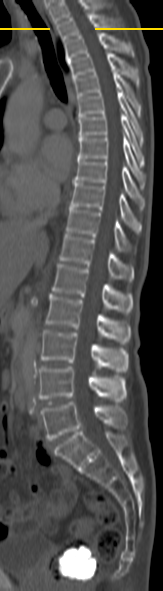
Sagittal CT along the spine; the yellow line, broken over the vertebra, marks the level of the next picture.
The slice is at T2.
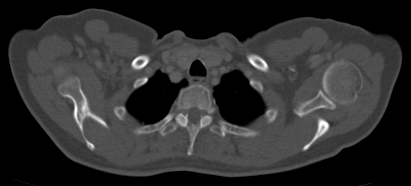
Transverse CT slice, bone window.
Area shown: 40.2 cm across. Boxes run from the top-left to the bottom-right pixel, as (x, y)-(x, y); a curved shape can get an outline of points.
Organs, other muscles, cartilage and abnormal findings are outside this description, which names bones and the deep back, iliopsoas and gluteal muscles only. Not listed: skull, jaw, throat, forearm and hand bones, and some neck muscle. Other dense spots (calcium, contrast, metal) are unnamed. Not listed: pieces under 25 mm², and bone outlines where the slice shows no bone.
The T2 vertebra is at (177, 85)-(210, 109) and (180, 121)-(210, 153). Part of T3 at (160, 124)-(176, 135) and (210, 125)-(224, 135) and (176, 113)-(187, 123) and (200, 116)-(210, 121). The left rib 1 is at (250, 81)-(262, 92). Left rib 2: (265, 110)-(276, 123). Left rib 3: (218, 121)-(256, 136). The right rib 1 is at (134, 77)-(147, 87). The right rib 2 is at (114, 107)-(126, 120). The right rib 3 is at (134, 110)-(176, 132). Left clavicle at (246, 53)-(267, 71). Right clavicle at (132, 54)-(149, 70). Left humerus: (322, 61)-(362, 104). Left scapula: outline (321, 88) (338, 105) (320, 112) (328, 129) (303, 150) (312, 138) (316, 124) (312, 117) (301, 118) (295, 110) (300, 103) (312, 99). Right scapula at outline (67, 76) (79, 80) (90, 109) (107, 126) (93, 120) (84, 123) (84, 135) (93, 144) (93, 149) (88, 147) (74, 119) (72, 101) (58, 91) (60, 81). Left paraspinal muscles at (196, 131)-(226, 153). Right paraspinal muscles at (159, 130)-(187, 150).